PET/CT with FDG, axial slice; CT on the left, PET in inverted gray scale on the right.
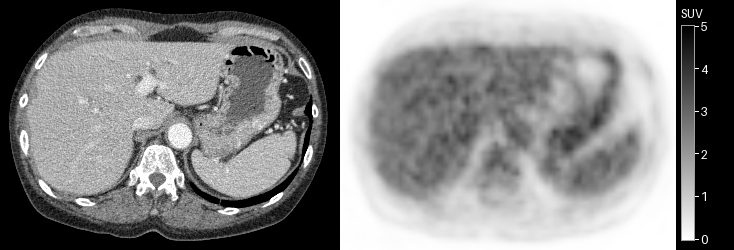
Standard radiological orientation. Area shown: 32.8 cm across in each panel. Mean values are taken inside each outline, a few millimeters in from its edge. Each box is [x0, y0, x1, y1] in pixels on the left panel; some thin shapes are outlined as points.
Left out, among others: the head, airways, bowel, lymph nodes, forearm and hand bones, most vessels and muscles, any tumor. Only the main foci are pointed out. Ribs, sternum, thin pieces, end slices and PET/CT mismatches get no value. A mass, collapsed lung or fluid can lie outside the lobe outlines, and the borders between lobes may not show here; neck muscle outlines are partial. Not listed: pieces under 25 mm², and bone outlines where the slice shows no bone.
Lower chest and upper abdomen.
Liver, [28, 40, 232, 193], SUVmean 2.7. The left lower lobe is at outline 294,172 293,178 282,190 264,201 242,207 221,204 221,200 239,202 262,196 281,185 and [194, 188, 217, 202] and [306, 102, 311, 115] and [305, 131, 308, 150]. Spleen, [192, 131, 296, 198], SUVmean 2.5, similar to the liver. The stomach is at [195, 42, 284, 156], SUVmean 2.4; in or next to it: peak SUV 4.1 in this picture. The aorta is at [168, 123, 191, 148], SUVmean 3.0, similar to the liver. Inferior vena cava at [132, 116, 153, 128]. Portal and splenic vein at [135, 72, 157, 96]. Left deep back muscles, [160, 197, 220, 227], SUVmean 0.8. The right deep back muscles are at [94, 193, 150, 219], SUVmean 0.9. Vertebra [137, 145, 177, 199]: SUVmean 2.8. Right ribs: [35, 54, 47, 67] and [20, 94, 27, 105] and [20, 129, 27, 153] and [130, 170, 137, 183] and [38, 180, 54, 196] and [75, 199, 93, 205]. Left ribs at [298, 57, 310, 78] and [312, 105, 317, 116] and [305, 146, 311, 165] and [177, 173, 183, 186] and [265, 193, 282, 205] and [218, 208, 237, 213].